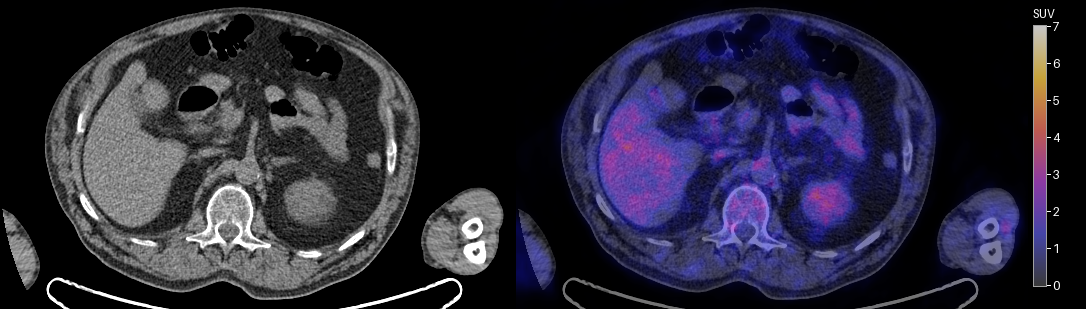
18F-FDG PET/CT, transverse slice; CT on the left, PET fused with CT on the right.
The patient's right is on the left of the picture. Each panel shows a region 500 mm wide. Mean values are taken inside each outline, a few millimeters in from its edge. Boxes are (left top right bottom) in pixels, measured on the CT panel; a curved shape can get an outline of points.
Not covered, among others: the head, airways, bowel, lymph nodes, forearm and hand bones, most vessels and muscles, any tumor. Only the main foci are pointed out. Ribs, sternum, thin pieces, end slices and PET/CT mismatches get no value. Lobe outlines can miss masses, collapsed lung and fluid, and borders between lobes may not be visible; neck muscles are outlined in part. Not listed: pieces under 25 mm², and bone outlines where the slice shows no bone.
Abdomen.
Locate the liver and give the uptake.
At (83 62 185 225); SUVmean 1.9.
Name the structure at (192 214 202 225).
Right psoas.
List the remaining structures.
Stomach: (192 73 230 101); SUVmean 0.5
Inferior vena cava: (198 148 219 156)
Vertebra: (186 186 270 249); SUVmean 1.9
Left kidney: (284 179 336 222); SUVmean 2.4
Left deep back muscles: (232 248 307 284); SUVmean 0.8
Right deep back muscles: (141 245 219 275); SUVmean 0.8
Right ribs: (78 116 80 130) and (80 194 97 218) and (131 239 154 245)
Portal and splenic vein: (234 116 240 122)
Left ribs: (388 142 396 170) and (340 230 364 249) and (298 251 320 256)
Gallbladder: (129 89 146 119)
Pancreas: (215 99 234 129); SUVmean 1.2
Left adrenal gland: (271 156 294 165)
Aorta: (235 157 259 184); SUVmean 1.7
Right adrenal gland: (191 154 199 159)